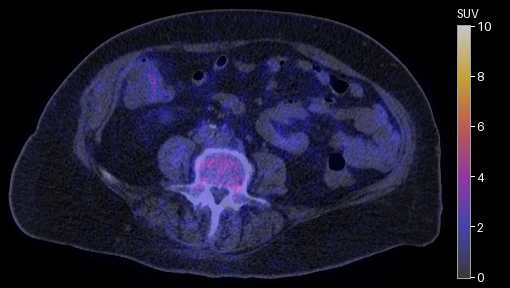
PET/CT with FDG, axial slice; fused image.
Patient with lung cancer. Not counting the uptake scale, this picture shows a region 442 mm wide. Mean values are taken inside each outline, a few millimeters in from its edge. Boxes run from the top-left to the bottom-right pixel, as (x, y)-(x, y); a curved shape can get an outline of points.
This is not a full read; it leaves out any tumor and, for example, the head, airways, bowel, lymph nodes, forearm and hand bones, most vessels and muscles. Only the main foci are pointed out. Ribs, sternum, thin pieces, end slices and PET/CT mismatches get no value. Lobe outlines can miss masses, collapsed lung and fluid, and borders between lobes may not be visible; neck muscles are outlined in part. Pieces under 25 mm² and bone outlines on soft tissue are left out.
Level of the iliac crests.
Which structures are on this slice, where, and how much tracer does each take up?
[{"structure": "left common iliac artery", "location": "(217, 132)-(232, 142)"}, {"structure": "right common iliac artery", "location": "(202, 124)-(216, 137)"}, {"structure": "left common iliac vein", "location": "(211, 138)-(222, 145)"}, {"structure": "right common iliac vein", "location": "(194, 129)-(210, 145)"}, {"structure": "left deep back muscles", "location": "(220, 210)-(281, 251)", "uptake": "SUVmean 0.9"}, {"structure": "right deep back muscles", "location": "(140, 198)-(207, 245)", "uptake": "SUVmean 0.8"}, {"structure": "left psoas", "location": "(256, 152)-(284, 194)", "uptake": "SUVmean 0.8"}, {"structure": "right psoas", "location": "(159, 136)-(193, 179)", "uptake": "SUVmean 1.6"}, {"structure": "right ilium", "location": "(99, 167)-(119, 185)"}, {"structure": "vertebra", "location": "outline (208, 149) (241, 153) (250, 167) (245, 192) (249, 197) (268, 204) (243, 203) (236, 209) (226, 205) (219, 212) (216, 229) (210, 236) (211, 207) (208, 201) (203, 199) (193, 203) (181, 192) (166, 188) (192, 184) (196, 180) (197, 160)", "uptake": "SUVmean 2.7"}]